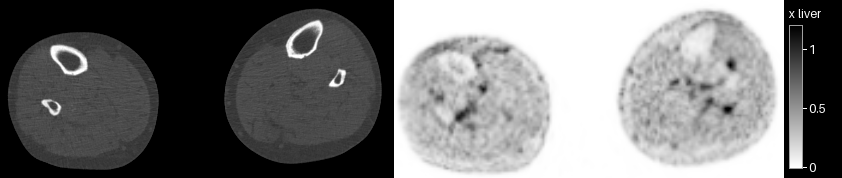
FDG PET/CT, transverse slice (bone window); left: CT; right: PET, darker meaning more uptake.
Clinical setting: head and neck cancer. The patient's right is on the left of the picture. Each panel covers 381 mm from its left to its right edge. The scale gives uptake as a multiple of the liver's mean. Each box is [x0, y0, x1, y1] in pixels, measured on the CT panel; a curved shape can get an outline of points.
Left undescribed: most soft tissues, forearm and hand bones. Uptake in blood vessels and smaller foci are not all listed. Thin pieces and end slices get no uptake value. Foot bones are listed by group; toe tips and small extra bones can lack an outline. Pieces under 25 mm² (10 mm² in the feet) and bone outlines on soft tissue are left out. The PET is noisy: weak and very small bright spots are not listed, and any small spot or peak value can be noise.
Lower legs.
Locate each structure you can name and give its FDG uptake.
Left fibula: [328, 68, 346, 88]. The right fibula is at [41, 98, 61, 116], about 0.3 x liver. Left tibia, [285, 19, 323, 59], about 0.1 x liver. Right tibia [49, 44, 88, 76]: about 0.2 x liver.